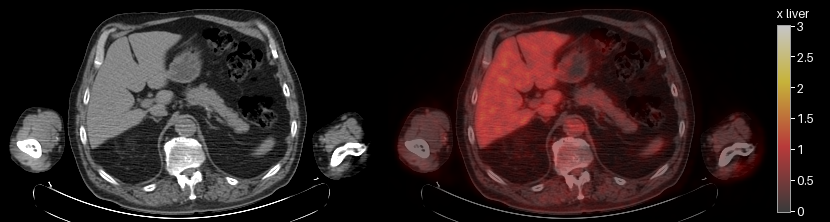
PET/CT with FDG, transverse slice; CT on the left, PET fused with CT on the right.
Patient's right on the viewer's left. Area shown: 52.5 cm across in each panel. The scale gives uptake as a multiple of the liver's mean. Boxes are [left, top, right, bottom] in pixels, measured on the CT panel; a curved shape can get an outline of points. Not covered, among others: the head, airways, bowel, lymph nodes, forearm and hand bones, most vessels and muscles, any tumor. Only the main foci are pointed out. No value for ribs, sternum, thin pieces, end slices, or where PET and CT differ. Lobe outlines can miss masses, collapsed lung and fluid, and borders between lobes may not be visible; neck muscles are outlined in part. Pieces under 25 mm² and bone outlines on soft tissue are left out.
The slice passes through the abdomen.
Left adrenal gland at [206, 120, 214, 127]. The right adrenal gland is at [149, 116, 159, 122]. Liver, [87, 31, 181, 148] and [155, 89, 173, 106], mean uptake on this slice 1.0 times the whole liver's mean. The pancreas is at outline 200,86 214,90 223,103 248,125 247,130 236,132 218,112 191,103 187,98 188,91, mean uptake 0.5 times the liver's. The spleen is at [254, 138, 273, 155]. Stomach, [168, 43, 203, 82], mean uptake 0.4 times the liver's. The aorta is at [176, 117, 196, 135], mean uptake 0.8 times the liver's. Inferior vena cava at [149, 105, 167, 115]. The portal and splenic vein is at [141, 99, 151, 106] and [216, 116, 223, 123]. Left deep back muscles, [197, 177, 240, 199], mean uptake 0.3 times the liver's. The right deep back muscles are at [139, 183, 187, 203], mean uptake 0.4 times the liver's. The left humerus is at [331, 142, 364, 165], mean uptake 0.2 times the liver's. Right humerus, [17, 139, 40, 157], mean uptake 0.1 times the liver's. The vertebrae (parts of two levels) are at [165, 138, 197, 186] and [195, 172, 199, 176] and outline 194,176 198,176 200,181 196,182 193,186 192,191 195,197 190,198 190,186 187,183 182,186 181,183 183,179 190,180, mean uptake 0.6 times the liver's. Right ribs at [95, 61, 100, 65] and [84, 89, 88, 103] and [80, 127, 85, 143] and [99, 170, 116, 183] and [145, 185, 154, 190]. Left ribs at [283, 84, 289, 96] and [291, 121, 296, 136] and [263, 165, 279, 179] and [226, 178, 237, 184].